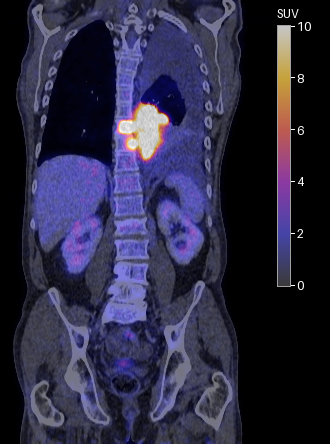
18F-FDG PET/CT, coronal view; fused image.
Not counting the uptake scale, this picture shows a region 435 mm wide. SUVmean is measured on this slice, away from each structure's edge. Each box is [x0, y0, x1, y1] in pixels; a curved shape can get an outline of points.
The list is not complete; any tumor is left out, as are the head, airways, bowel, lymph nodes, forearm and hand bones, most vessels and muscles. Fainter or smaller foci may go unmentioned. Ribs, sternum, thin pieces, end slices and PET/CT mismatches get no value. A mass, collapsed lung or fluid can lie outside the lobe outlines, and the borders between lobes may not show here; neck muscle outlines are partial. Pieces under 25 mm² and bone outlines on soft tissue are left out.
The plane lies in the back part of the trunk.
[{"structure": "right adrenal gland", "location": "[101, 185, 107, 201]"}, {"structure": "left kidney", "location": "[156, 200, 203, 265]", "uptake": "SUVmean 1.9, similar to the liver"}, {"structure": "right kidney", "location": "[61, 217, 102, 273]", "uptake": "SUVmean 2.4, above the liver"}, {"structure": "liver", "location": "[36, 154, 105, 252]", "uptake": "SUVmean 1.8"}, {"structure": "left lower lobe", "location": "[141, 84, 170, 113]"}, {"structure": "right lower lobe", "location": "[38, 73, 114, 164]", "uptake": "SUVmean 0.4, well below the liver"}, {"structure": "left upper lobe", "location": "[155, 75, 184, 125]"}, {"structure": "right upper lobe", "location": "[57, 21, 114, 78]", "uptake": "SUVmean 0.3, well below the liver"}, {"structure": "spleen", "location": "[164, 174, 203, 222]", "uptake": "SUVmean 1.9, similar to the liver"}, {"structure": "left deep back muscles", "location": "[138, 0, 154, 12]", "uptake": "SUVmean 0.8"}, {"structure": "right deep back muscles", "location": "[109, 0, 127, 20]", "uptake": "SUVmean 0.9"}, {"structure": "left gluteus medius", "location": "[193, 290, 229, 368]", "uptake": "SUVmean 0.4"}, {"structure": "right gluteus medius", "location": "[23, 294, 58, 383]", "uptake": "SUVmean 0.3"}, {"structure": "left gluteus minimus", "location": "[183, 318, 206, 370]", "uptake": "SUVmean 0.5"}, {"structure": "right gluteus minimus", "location": "outline 61,328 63,328 68,337 70,355 63,372 54,379 51,377 54,371 59,368 62,359", "uptake": "SUVmean 0.6"}, {"structure": "left iliopsoas", "location": "outline 149,217 151,217 154,225 155,239 164,249 172,270 172,286 170,297 166,304 171,307 179,298 191,296 191,301 187,308 175,323 166,323 164,321 164,307 153,293 153,281 150,276 150,264 153,257 149,248 152,234 147,228", "uptake": "SUVmean 0.5"}, {"structure": "right psoas", "location": "[85, 219, 112, 299]", "uptake": "SUVmean 0.5"}, {"structure": "right iliopsoas", "location": "[61, 300, 86, 325]", "uptake": "SUVmean 0.6"}, {"structure": "left ilium, acetabulum and ischium", "location": "outline 197,281 203,281 203,291 199,301 188,315 187,325 184,328 184,338 182,339 190,368 182,380 182,385 175,393 171,406 159,419 152,421 150,412 160,398 162,378 167,352 169,351 165,330 167,326 177,324 188,312 193,301", "uptake": "SUVmean 0.8"}, {"structure": "right ilium, acetabulum and ischium", "location": "outline 51,287 56,290 58,302 64,316 78,328 81,326 86,330 84,352 86,364 93,377 97,402 108,416 107,424 92,421 87,417 81,395 73,391 64,377 72,357 72,347 68,330 47,293 47,290", "uptake": "SUVmean 0.8"}, {"structure": "sacrum", "location": "[103, 302, 145, 323]", "uptake": "SUVmean 1.8"}, {"structure": "left femur", "location": "[196, 371, 231, 430] and [185, 373, 188, 377]", "uptake": "SUVmean 0.3"}, {"structure": "right femur", "location": "[31, 380, 63, 426]", "uptake": "SUVmean 0.3"}, {"structure": "left scapula", "location": "outline 222,0 231,0 232,3 234,4 234,8 232,9 231,12 230,12 229,14 227,15 227,16 225,16 224,18 222,18 221,19 221,21 220,22 220,25 217,30 217,33 216,34 216,42 217,43 217,46 216,47 216,51 215,52 215,59 217,62 217,65 218,66 218,70 219,71 219,81 220,82 220,96 221,97 221,106 222,107 222,111 217,111 216,110 216,107 218,104 218,99 219,98 219,94 220,93 220,86 219,85 219,81 218,80 218,67 216,65 216,62 215,61 215,39 213,36 213,34 212,32 210,31 209,29 207,29 207,28 205,27 204,25 202,25 202,24 200,23 200,21 199,19 200,17 201,19 204,19 204,20 207,22 212,22 213,21 215,21 216,19 220,19 221,17 223,16 225,12 225,9 222,3", "uptake": "SUVmean 0.5"}, {"structure": "right scapula", "location": "outline 38,4 41,6 43,25 48,30 52,30 56,26 59,29 46,39 41,52 39,85 36,92 37,108 35,110 34,99 39,78 39,58 44,40 43,34 32,14 33,7", "uptake": "SUVmean 0.6"}, {"structure": "vertebrae (parts of 17 levels)", "location": "[128, 4, 137, 12] and [146, 9, 154, 18] and [122, 15, 142, 23] and [115, 24, 126, 33] and [134, 24, 144, 33] and [119, 36, 140, 57] and [117, 56, 137, 72] and [117, 71, 133, 87] and [117, 88, 132, 102] and [116, 103, 131, 117] and [115, 120, 130, 134] and [114, 135, 133, 151] and [114, 152, 137, 169] and [114, 172, 140, 192] and [114, 195, 143, 214] and [114, 217, 146, 233] and [115, 240, 148, 259] and [114, 262, 147, 284] and [108, 283, 144, 304]", "uptake": "SUVmean 1.9"}, {"structure": "right ribs", "location": "[92, 13, 96, 14] and [106, 22, 113, 29] and [64, 30, 75, 40] and [114, 39, 118, 46] and [53, 51, 60, 61] and [115, 51, 118, 59] and [48, 67, 55, 76] and [45, 81, 51, 91] and [42, 96, 48, 106] and [40, 116, 45, 126] and [35, 142, 39, 156] and [32, 180, 35, 192] and [30, 219, 33, 228]"}, {"structure": "left ribs", "location": "outline 159,11 168,13 175,19 179,19 182,22 185,31 183,31 173,21 167,20 162,16 158,16 157,13 and [148, 24, 152, 29] and [141, 39, 145, 46] and [195, 45, 201, 57] and [200, 64, 206, 74] and [204, 82, 208, 93] and [205, 101, 211, 111] and [205, 118, 211, 128] and [204, 139, 209, 149] and [205, 159, 209, 169] and [207, 185, 210, 198] and [208, 217, 211, 226]"}]
Increased uptake in the chest, left of the midline, next to the left lower lobe and the spine covers [115, 101, 170, 160] (peak above SUV 10, the top of the scale).